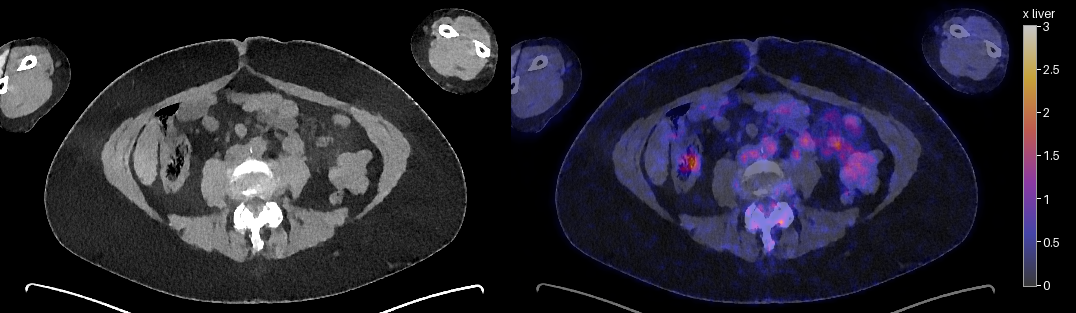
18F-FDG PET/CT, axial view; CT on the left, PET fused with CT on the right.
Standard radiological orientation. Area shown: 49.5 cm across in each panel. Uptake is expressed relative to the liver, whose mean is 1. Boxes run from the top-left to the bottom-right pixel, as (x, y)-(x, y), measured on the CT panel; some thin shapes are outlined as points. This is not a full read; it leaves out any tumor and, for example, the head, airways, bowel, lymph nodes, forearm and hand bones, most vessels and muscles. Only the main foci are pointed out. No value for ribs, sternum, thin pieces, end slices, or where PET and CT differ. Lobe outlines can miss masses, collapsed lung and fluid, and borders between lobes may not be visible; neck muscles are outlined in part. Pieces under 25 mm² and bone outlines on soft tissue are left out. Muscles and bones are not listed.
Abdominal level.
Structures:
- Liver: (133, 122)-(157, 184)
- Aorta: (249, 137)-(266, 155); mean uptake 1.1 times the liver's
- Inferior vena cava: (226, 145)-(248, 161); mean uptake 1.1 times the liver's